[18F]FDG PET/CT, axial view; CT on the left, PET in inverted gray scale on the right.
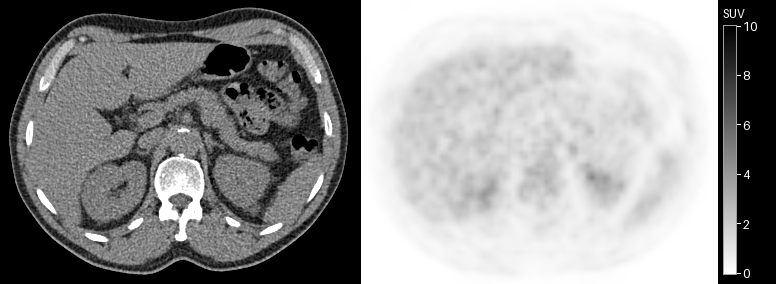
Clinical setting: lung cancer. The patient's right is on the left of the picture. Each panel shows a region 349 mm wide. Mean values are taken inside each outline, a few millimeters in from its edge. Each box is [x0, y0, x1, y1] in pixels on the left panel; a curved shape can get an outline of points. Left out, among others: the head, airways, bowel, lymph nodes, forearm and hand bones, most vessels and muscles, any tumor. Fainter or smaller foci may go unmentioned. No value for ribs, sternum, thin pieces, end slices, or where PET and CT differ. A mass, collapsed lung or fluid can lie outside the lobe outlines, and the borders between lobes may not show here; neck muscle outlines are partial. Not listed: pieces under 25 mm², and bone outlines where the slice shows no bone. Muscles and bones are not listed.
Abdominal level.
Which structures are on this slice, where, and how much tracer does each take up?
| Structure | Location | Uptake |
|---|---|---|
| left adrenal | [206, 134, 224, 149] | - |
| right adrenal | [137, 150, 148, 155] | - |
| left kidney | [214, 154, 270, 207] | mean SUV 2.5 |
| right kidney | [81, 161, 145, 220] | mean SUV 2.3 |
| liver | [32, 42, 213, 223] | mean SUV 1.8 |
| pancreas | outline 191,87 213,91 233,119 237,136 248,142 268,142 277,154 276,160 265,160 229,146 221,140 217,128 209,123 208,116 194,100 165,112 152,110 152,105 165,102 172,94 | mean SUV 1.5 |
| spleen | [263, 159, 319, 221] | mean SUV 1.7 |
| stomach with its contents | [189, 42, 251, 80] | mean SUV 0.9 |
| aorta | [169, 130, 199, 155] | mean SUV 1.8 |
| IVC | [138, 128, 162, 149] | mean SUV 1.5 |
| portal or splenic vein | [138, 111, 162, 126] and [201, 113, 208, 124] | - |
On PET there is increased uptake at [228, 174, 233, 179], in or next to the left kidney (SUV up to 4.8 here).